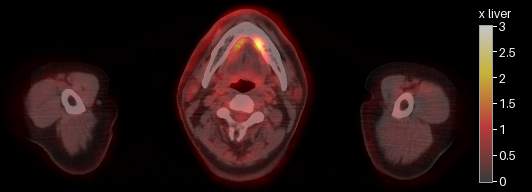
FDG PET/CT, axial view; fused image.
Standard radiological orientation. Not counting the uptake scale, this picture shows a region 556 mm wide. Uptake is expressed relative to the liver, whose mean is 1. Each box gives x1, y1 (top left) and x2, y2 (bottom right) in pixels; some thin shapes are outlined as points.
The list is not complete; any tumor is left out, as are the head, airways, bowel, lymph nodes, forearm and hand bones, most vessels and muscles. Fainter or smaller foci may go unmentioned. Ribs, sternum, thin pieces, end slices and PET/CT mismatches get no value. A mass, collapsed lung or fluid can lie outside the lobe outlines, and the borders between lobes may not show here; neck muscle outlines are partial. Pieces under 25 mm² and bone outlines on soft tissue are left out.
Level of the upper cervical spine.
Anatomy and uptake:
- Left humerus: x1=393 y1=93 x2=413 y2=117; mean uptake 0.4 times the liver's
- Right humerus: x1=61 y1=89 x2=84 y2=113; mean uptake 0.2 times the liver's
- Cervical vertebrae (parts of two levels): x1=236 y1=95 x2=248 y2=102 and x1=243 y1=99 x2=252 y2=112 and x1=229 y1=100 x2=235 y2=108 and x1=217 y1=108 x2=228 y2=116 and outline 255,113 262,115 262,119 248,126 239,140 237,140 239,130 235,128 232,139 229,124 221,116 228,115 236,125 239,125
A focus of increased uptake lies at the level of the upper neck, over 4 cm in front of the spine, at x1=254 y1=38 x2=264 y2=53; peak uptake 2.3 times the liver's mean. There is a focus of increased uptake at the level of the upper neck, over 4 cm in front of the spine, near the midline (peak uptake 1.9 times the liver's mean), at x1=234 y1=38 x2=245 y2=51.